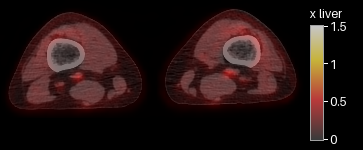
18F-FDG PET/CT, transverse slice; PET fused with CT.
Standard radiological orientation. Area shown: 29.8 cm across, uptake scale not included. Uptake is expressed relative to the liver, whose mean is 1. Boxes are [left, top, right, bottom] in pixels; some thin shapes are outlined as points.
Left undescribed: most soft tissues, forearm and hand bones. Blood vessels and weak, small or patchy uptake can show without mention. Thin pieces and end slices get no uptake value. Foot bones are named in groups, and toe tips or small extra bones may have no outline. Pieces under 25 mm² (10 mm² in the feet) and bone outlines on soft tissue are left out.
Thighs.
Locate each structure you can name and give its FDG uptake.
Structures:
- Left femur: [223, 35, 260, 67]; mean uptake 0.1 times the liver's
- Right femur: [47, 38, 84, 71]; mean uptake 0.1 times the liver's